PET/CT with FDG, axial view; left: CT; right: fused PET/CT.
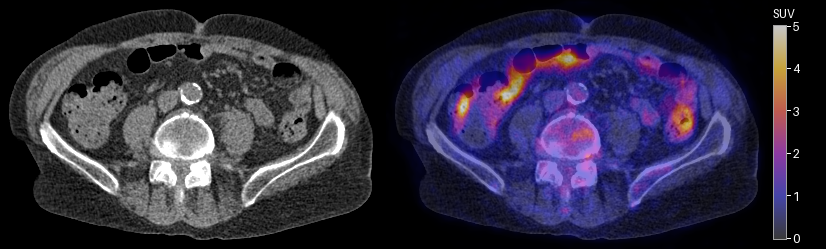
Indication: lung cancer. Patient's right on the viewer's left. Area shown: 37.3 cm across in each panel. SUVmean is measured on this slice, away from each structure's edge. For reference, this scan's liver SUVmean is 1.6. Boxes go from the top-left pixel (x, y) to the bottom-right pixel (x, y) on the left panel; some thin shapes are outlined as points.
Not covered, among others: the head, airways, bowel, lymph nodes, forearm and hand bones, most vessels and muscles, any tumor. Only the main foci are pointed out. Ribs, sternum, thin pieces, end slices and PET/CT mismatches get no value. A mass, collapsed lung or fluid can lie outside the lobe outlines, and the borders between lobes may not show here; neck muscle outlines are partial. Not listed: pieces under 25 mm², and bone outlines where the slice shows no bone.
Pelvic level.
Aorta (180, 83) to (201, 102): SUVmean about 1.5, similar to the liver. Inferior vena cava, (159, 91) to (176, 110), SUVmean about 1.1, below the liver. The left deep back muscles are at (188, 188) to (236, 225), SUVmean about 0.7. The right deep back muscles are at (122, 180) to (175, 222), SUVmean about 0.7. Left gluteus medius, outline (323, 157) (329, 157) (332, 164) (315, 178) (272, 196) (263, 194) (285, 175), SUVmean about 0.5. Left psoas, (222, 111) to (252, 154), SUVmean about 0.7. Right psoas, (123, 106) to (153, 150), SUVmean about 0.8. Left ilium outline (330, 109) (344, 123) (341, 148) (336, 153) (286, 171) (269, 182) (252, 204) (245, 207) (242, 191) (249, 177) (263, 166) (284, 162) (304, 151) (319, 133): SUVmean about 0.9. Right ilium outline (43, 122) (55, 129) (74, 151) (104, 166) (118, 182) (116, 193) (109, 193) (87, 173) (49, 150) (40, 136): SUVmean about 0.7. Vertebrae (parts of two levels), (153, 112) to (213, 159) and (149, 160) to (170, 181) and (191, 160) to (210, 184) and (156, 168) to (175, 185) and (185, 171) to (204, 187), SUVmean about 1.8.
There is increased uptake outside the named organs at (115, 76) to (135, 100), (174, 54) to (189, 63), (73, 98) to (81, 114) and (299, 122) to (304, 127) (highest among them: peak over SUV 5, where the scale ends).